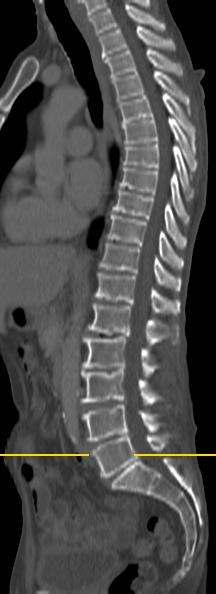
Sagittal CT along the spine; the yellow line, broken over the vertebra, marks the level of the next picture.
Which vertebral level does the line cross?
The slice is at L5.
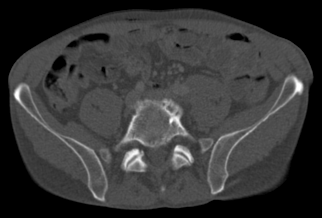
Axial CT, bone window.
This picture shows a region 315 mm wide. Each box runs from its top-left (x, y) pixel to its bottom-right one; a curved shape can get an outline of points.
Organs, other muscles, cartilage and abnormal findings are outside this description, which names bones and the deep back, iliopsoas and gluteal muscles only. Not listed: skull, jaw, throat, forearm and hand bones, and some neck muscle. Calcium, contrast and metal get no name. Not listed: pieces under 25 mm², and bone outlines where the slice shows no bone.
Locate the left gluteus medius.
Outline (292, 100) (297, 103) (296, 117) (285, 136) (259, 162) (243, 170) (232, 170) (231, 160) (238, 147).
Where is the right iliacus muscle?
Outline (38, 103) (42, 103) (61, 123) (76, 123) (88, 129) (93, 134) (94, 142) (86, 142) (57, 130) (47, 122).
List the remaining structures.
Left psoas muscle: (186, 77) to (228, 125)
Left paraspinal muscles: (167, 171) to (205, 200)
L5: (115, 100) to (193, 150) and (126, 157) to (145, 171) and (172, 154) to (188, 168)
Left iliac bone: outline (289, 74) (302, 81) (302, 93) (295, 94) (233, 147) (226, 160) (228, 176) (222, 191) (212, 194) (207, 182) (212, 147) (220, 135) (256, 123) (271, 108)
Sacrum: (200, 138) to (213, 153) and (100, 147) to (111, 162) and (177, 146) to (190, 156)
Right paraspinal muscles: (111, 172) to (156, 205)
Right iliac bone: outline (21, 81) (28, 84) (37, 110) (50, 126) (93, 149) (105, 172) (105, 200) (95, 199) (87, 187) (86, 169) (75, 152) (30, 116) (15, 99) (14, 89)
Left iliacus muscle: outline (275, 91) (273, 102) (259, 117) (237, 128) (218, 131) (221, 123) (244, 109) (262, 103)
Right gluteus medius: outline (18, 109) (76, 157) (85, 172) (83, 179) (57, 167) (35, 150) (18, 120)
Right psoas muscle: (80, 89) to (120, 133)